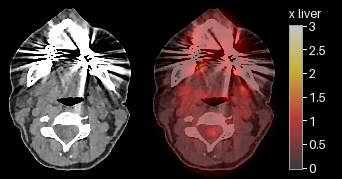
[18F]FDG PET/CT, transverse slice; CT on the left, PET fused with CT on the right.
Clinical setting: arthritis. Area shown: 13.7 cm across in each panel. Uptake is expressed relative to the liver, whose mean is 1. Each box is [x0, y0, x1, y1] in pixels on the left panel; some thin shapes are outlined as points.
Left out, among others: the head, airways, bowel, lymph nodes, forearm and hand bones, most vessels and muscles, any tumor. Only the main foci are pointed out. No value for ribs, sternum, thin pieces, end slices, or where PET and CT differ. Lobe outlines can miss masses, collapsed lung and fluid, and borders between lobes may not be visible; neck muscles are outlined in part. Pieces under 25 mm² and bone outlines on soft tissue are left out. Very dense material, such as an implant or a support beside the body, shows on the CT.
Level of the middle cervical spine.
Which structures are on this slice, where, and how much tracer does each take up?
Cervical vertebra: outline 62,112 87,117 81,120 81,124 89,125 89,134 76,139 69,146 69,151 60,154 64,148 62,143 45,136 40,129 52,126 54,119 and [40, 115, 49, 121]; mean uptake 0.5 times the liver's
Focal uptake at the level of the middle of the neck, over 4 cm in front of the spine, at [52, 64, 59, 71]: peak uptake 1.8 times the liver's mean.